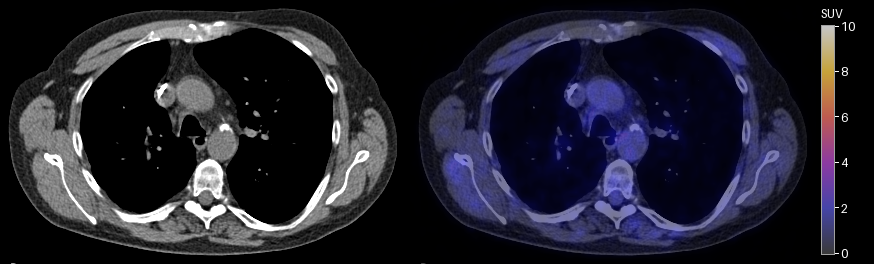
FDG PET/CT, axial slice; left: CT; right: fused PET/CT.
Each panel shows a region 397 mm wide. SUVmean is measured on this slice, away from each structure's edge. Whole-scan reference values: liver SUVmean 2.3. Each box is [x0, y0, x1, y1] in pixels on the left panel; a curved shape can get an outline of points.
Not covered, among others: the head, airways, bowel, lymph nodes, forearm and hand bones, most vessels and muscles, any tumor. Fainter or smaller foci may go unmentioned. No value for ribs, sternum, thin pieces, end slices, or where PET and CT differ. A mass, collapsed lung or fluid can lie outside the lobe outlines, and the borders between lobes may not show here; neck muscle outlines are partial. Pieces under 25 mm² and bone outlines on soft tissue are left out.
Thoracic level.
Outlined structures:
- Left lower lobe: [227, 148, 324, 223]; SUVmean 0.4, well below the liver
- Left upper lobe: [194, 30, 332, 163]; SUVmean 0.4, well below the liver
- Right upper lobe: [81, 42, 195, 210]; SUVmean 0.5, well below the liver
- Aorta: [179, 79, 213, 112] and [208, 130, 238, 160]; SUVmean 1.7, below the liver
- Left deep back muscles: [211, 216, 246, 238]; SUVmean 1.5
- Right deep back muscles: [164, 213, 201, 234]; SUVmean 0.8
- Left scapula: outline 362,150 368,152 366,159 356,163 350,169 343,191 331,202 326,203 328,197 342,187 347,170 357,153
- Right scapula: outline 47,153 60,157 64,180 70,193 80,206 94,218 95,222 92,222 71,198 63,183 60,169 46,160 45,154
- Sternum: [188, 23, 218, 41]
- Vertebrae (parts of three levels): [197, 159, 219, 170] and [193, 168, 223, 198] and outline 188,201 198,204 205,211 218,210 222,205 226,210 211,218 207,227 198,215 185,207 and [211, 205, 221, 209]; SUVmean 1.6
- Right ribs: [125, 31, 158, 52] and [77, 79, 90, 101] and [73, 131, 81, 157] and [83, 170, 101, 197] and [117, 205, 175, 221]
- Left ribs: [294, 41, 310, 55] and [325, 76, 336, 93] and [333, 121, 340, 144] and outline 328,174 323,192 312,209 295,226 286,229 268,230 250,226 225,203 226,197 229,205 265,224 276,227 289,225 304,214 308,202